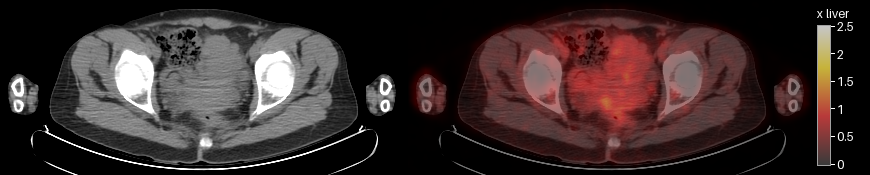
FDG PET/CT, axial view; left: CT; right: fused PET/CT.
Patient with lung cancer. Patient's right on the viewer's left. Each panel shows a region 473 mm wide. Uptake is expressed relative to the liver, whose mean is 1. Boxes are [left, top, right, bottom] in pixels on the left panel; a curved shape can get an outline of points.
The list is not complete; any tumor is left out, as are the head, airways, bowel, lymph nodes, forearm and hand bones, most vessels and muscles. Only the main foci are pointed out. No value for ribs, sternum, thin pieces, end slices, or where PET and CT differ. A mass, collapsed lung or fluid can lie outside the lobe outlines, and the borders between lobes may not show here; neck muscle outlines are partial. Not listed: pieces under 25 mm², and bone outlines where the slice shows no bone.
The slice passes through the pelvis.
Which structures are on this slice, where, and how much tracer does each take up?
Left external iliac or femoral artery at [256, 39, 262, 46]. The right external iliac or femoral artery is at [146, 39, 152, 45]. Left external iliac or femoral vein: [249, 45, 259, 57]. Right external iliac or femoral vein: [152, 46, 160, 57]. The left gluteus maximus is at outline 321,93 329,96 328,108 321,117 276,136 239,145 225,143 232,134 272,119 296,103, mean uptake 0.2 times the liver's. Right gluteus maximus, outline 84,96 121,108 163,130 180,133 185,143 178,148 91,122 79,112, mean uptake 0.2 times the liver's. The left gluteus medius is at [307, 45, 333, 94], mean uptake 0.2 times the liver's. Right gluteus medius [72, 47, 100, 95]: mean uptake 0.3 times the liver's. Left gluteus minimus [296, 45, 313, 90]: mean uptake 0.2 times the liver's. Right gluteus minimus [96, 50, 118, 95]: mean uptake 0.3 times the liver's. The left iliopsoas is at [260, 30, 298, 53], mean uptake 0.3 times the liver's. Right iliopsoas [110, 31, 150, 55]: mean uptake 0.3 times the liver's. Left ilium and acetabulum, [251, 52, 292, 118], mean uptake 0.3 times the liver's. Right ilium and acetabulum, [117, 50, 153, 113], mean uptake 0.4 times the liver's. The coccyx or lowest sacrum is at [200, 138, 211, 146]. The left femur is at [269, 64, 291, 87]. The right femur is at [117, 66, 138, 86].